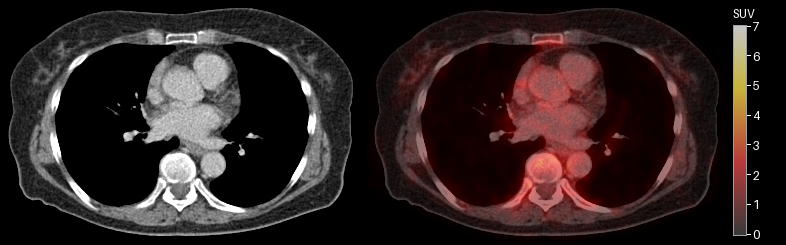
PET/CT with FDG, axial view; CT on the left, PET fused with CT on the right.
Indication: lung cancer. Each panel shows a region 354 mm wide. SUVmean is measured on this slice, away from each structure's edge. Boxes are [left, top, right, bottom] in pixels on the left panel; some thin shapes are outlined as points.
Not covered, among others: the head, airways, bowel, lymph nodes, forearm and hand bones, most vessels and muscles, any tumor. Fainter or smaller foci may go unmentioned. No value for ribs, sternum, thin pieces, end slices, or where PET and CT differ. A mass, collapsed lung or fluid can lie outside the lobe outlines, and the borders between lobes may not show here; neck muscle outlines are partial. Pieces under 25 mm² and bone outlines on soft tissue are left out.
Thoracic level.
| Structure | Location | Uptake |
|---|---|---|
| left lower lobe | [211, 107, 307, 206] | SUVmean 0.4 |
| right lower lobe | [58, 127, 178, 205] | SUVmean 0.4 |
| right middle lobe | [57, 50, 151, 140] | SUVmean 0.4 |
| left upper lobe | [226, 43, 305, 134] | SUVmean 0.3 |
| right upper lobe | [105, 44, 173, 68] | - |
| left atrium | [159, 103, 221, 139] | SUVmean 1.4 |
| right atrium | [146, 67, 161, 100] | SUVmean 1.8 |
| right ventricle | [191, 52, 228, 85] | SUVmean 1.3 |
| aorta | [162, 67, 202, 103] and [200, 152, 225, 177] | SUVmean 1.6 |
| left deep back muscles | [185, 203, 227, 222] | SUVmean 0.8 |
| right deep back muscles | [139, 203, 174, 222] | SUVmean 1.0 |
| sternum | [166, 34, 197, 43] | - |
| vertebrae (parts of two levels) | [163, 153, 194, 175] and [186, 186, 196, 197] and [163, 189, 173, 197] and [163, 198, 196, 209] | - |
| right ribs | [69, 55, 85, 69] and [52, 90, 59, 111] and [51, 133, 61, 162] and [140, 178, 164, 207] and [71, 183, 94, 208] | - |
| left ribs | [269, 49, 287, 60] and [302, 83, 310, 94] and [308, 115, 315, 132] and [289, 158, 305, 186] and outline 198,179 215,198 238,207 241,209 240,211 226,210 212,205 196,188 | - |